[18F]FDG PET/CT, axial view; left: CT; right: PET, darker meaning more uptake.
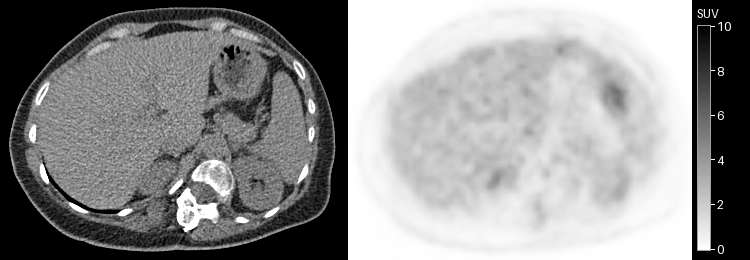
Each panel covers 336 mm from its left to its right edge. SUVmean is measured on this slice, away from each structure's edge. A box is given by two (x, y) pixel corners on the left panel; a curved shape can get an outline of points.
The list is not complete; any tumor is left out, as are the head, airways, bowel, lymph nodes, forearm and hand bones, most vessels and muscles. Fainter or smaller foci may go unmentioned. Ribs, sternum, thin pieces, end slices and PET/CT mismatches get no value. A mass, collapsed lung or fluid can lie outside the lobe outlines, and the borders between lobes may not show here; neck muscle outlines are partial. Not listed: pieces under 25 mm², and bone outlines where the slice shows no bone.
Abdomen.
On this slice:
Left adrenal gland: (234, 143)-(239, 150)
Left kidney: (239, 157)-(282, 209); SUVmean 2.4
Right kidney: (137, 160)-(176, 195); SUVmean 3.1
Liver: (39, 31)-(230, 209); SUVmean 2.3
Pancreas: (219, 113)-(256, 142) and (208, 97)-(222, 105); SUVmean 1.7
Spleen: (251, 71)-(306, 181); SUVmean 1.9 outside the focus
Stomach: (213, 42)-(266, 99); SUVmean 2.1; in or next to it: peak SUV 5.6 in this picture
Aorta: (202, 136)-(227, 158); SUVmean 1.8
Inferior vena cava: (160, 134)-(190, 153); SUVmean 1.9
Portal and splenic vein: (146, 108)-(156, 116)
Left deep back muscles: (196, 220)-(241, 238); SUVmean 0.7
Right deep back muscles: (128, 203)-(172, 227); SUVmean 0.7
Vertebrae (parts of two levels): (193, 160)-(215, 182) and (210, 160)-(233, 201) and (177, 190)-(212, 224) and (210, 203)-(218, 221); SUVmean 1.9
Right ribs: (36, 83)-(48, 102) and (29, 125)-(35, 141) and (40, 163)-(47, 182) and (69, 202)-(87, 212) and (117, 210)-(130, 215)
Left ribs: (293, 62)-(304, 78) and (308, 99)-(313, 112) and (310, 126)-(313, 139) and (299, 165)-(307, 181) and (265, 208)-(278, 216) and (237, 217)-(247, 222)
Increased uptake in or close to the right kidney lies at (144, 173)-(151, 184); peak SUV 4.6 in this picture.
There is a focus of increased uptake at the edge of the spleen (peak SUV 5.3 in this picture), at (267, 91)-(275, 109).